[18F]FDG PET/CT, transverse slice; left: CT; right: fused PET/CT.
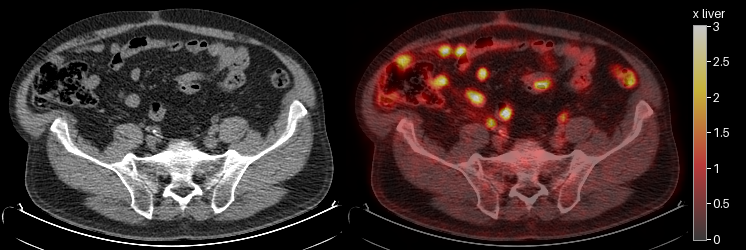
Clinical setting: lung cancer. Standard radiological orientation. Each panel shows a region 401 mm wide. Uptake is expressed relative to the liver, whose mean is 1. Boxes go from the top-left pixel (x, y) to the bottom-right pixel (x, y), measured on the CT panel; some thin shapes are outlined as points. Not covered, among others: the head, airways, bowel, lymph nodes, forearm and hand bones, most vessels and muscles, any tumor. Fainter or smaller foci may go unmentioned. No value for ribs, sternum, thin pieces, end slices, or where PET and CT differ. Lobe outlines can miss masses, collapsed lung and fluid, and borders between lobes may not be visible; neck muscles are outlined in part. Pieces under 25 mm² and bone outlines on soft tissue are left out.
The slice passes through the pelvis.
Outlined structures:
- Left iliac artery: (209, 125) to (217, 132)
- Right iliac artery: (150, 126) to (159, 133)
- Left iliac vein: (204, 137) to (217, 147)
- Right iliac vein: (146, 135) to (155, 146)
- Left deep back muscles: (188, 198) to (209, 219); mean uptake 0.3 times the liver's
- Right deep back muscles: (155, 199) to (178, 219); mean uptake 0.4 times the liver's
- Left gluteus maximus: (227, 188) to (283, 218); mean uptake 0.3 times the liver's
- Right gluteus maximus: (85, 197) to (134, 222); mean uptake 0.3 times the liver's
- Left gluteus medius: (238, 125) to (311, 191); mean uptake 0.4 times the liver's
- Right gluteus medius: (48, 147) to (126, 199); mean uptake 0.4 times the liver's
- Left iliopsoas: (218, 104) to (288, 152); mean uptake 0.3 times the liver's
- Right iliopsoas: (74, 125) to (141, 161); mean uptake 0.4 times the liver's
- Left ilium: outline (295, 101) (303, 106) (306, 113) (297, 121) (292, 134) (245, 168) (234, 188) (233, 200) (222, 211) (215, 212) (212, 207) (213, 193) (229, 165) (229, 151) (249, 156) (271, 146) (287, 130) (290, 107); mean uptake 0.5 times the liver's
- Right ilium: outline (58, 118) (64, 120) (72, 142) (94, 158) (115, 163) (127, 156) (137, 177) (151, 194) (150, 218) (131, 206) (131, 194) (113, 170) (66, 149) (51, 129); mean uptake 0.5 times the liver's
- Sacrum: (128, 142) to (230, 209); mean uptake 0.6 times the liver's
Further areas of uptake in the abdomen or pelvis: (123, 92) to (135, 102), (155, 108) to (164, 118), (190, 81) to (202, 87), (109, 47) to (118, 55), (95, 47) to (103, 55) and (90, 77) to (100, 84); brightest of these: peak above 3 times the liver's mean, the top of the scale.